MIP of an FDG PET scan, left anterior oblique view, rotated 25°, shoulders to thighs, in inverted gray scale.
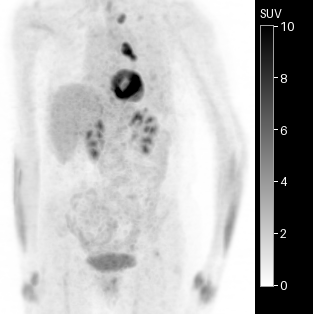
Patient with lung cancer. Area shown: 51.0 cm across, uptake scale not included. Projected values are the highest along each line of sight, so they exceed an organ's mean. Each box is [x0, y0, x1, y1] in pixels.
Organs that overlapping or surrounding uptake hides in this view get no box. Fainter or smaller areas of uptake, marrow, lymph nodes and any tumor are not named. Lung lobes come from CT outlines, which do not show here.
| Structure | Location | Uptake |
|---|---|---|
| heart | [77, 61, 146, 110] | peak above the display maximum of SUV 10 |
| liver | [47, 84, 127, 167] | around SUV 2.6 as projected |
| left kidney | [125, 107, 163, 159] | SUV up to 7.8 here |
| right kidney | [81, 113, 108, 164] | SUV up to 6.8 here |
| bladder | [85, 251, 137, 273] | SUV up to 5.5 here |
A focus of increased uptake lies in the left lung field, in or next to the upper lobe of the left lung, at [120, 41, 138, 62]; peak above the display maximum of SUV 10. A focus of increased uptake lies in the left lung field, in or next to the upper lobe of the left lung, at [116, 14, 126, 24]; SUV up to 5.9 here. There is a focus of increased uptake in or next to an elbow, forearm or hand (SUV up to 4.6 here), at [200, 286, 207, 294]. A focus of increased uptake lies over the left lobe of the thyroid, at [106, 2, 110, 10]; SUV up to 3.5 here.